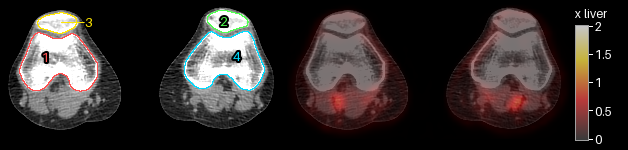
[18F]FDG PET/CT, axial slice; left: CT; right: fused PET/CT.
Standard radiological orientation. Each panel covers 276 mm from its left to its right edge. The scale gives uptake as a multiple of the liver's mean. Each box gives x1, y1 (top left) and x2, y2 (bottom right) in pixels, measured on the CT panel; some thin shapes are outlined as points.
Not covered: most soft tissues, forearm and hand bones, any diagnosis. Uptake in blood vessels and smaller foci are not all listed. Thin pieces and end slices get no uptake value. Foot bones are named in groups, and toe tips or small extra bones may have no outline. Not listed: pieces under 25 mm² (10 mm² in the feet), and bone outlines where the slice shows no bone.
Level of the knees.
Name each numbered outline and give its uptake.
1: right femur, mean uptake 0.1 times the liver's
2: left patella, mean uptake 0.1 times the liver's
3: right patella, mean uptake 0.1 times the liver's
4: left femur, mean uptake 0.1 times the liver's